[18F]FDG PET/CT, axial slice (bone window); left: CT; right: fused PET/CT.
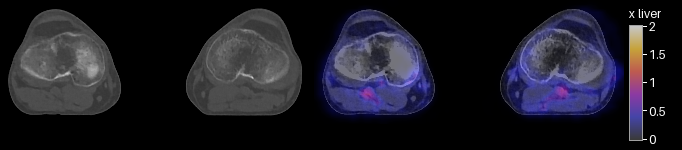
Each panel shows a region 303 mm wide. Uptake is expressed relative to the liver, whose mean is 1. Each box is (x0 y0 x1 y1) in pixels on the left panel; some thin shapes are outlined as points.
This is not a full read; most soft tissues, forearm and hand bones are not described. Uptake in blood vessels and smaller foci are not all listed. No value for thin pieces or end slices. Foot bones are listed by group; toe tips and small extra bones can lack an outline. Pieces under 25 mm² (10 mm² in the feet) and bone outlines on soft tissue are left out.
At or near the knees.
Structures:
- Left tibia: (206 28 290 84); mean uptake 0.1 times the liver's
- Right tibia: (20 31 104 85); mean uptake 0.1 times the liver's